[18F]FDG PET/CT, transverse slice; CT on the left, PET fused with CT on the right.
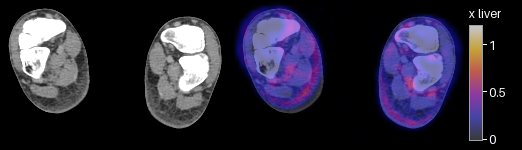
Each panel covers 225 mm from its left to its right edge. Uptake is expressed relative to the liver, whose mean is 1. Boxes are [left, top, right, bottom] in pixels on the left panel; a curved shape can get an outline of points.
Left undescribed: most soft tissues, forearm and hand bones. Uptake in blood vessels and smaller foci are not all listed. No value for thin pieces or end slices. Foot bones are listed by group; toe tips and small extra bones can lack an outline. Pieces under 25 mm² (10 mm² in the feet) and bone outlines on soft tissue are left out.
Ankle or foot level.
The left tarsal bones are at [162, 25, 208, 90], about 0.2 x liver. The right tarsal bones are at [19, 17, 64, 77], about 0.2 x liver.